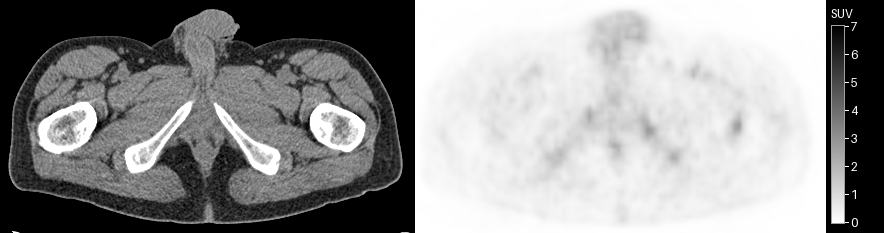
18F-FDG PET/CT, transverse slice; left: CT; right: PET, darker meaning more uptake.
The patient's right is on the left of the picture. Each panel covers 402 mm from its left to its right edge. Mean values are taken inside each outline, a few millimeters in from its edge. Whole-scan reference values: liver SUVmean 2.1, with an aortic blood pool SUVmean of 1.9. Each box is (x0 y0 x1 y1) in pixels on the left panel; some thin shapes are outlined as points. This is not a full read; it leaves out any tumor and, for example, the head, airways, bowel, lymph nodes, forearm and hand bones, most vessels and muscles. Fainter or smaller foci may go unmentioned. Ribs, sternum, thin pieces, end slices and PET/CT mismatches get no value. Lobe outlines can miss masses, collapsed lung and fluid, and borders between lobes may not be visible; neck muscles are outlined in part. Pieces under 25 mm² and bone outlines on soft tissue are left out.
Pelvis.
Anatomy and uptake:
Left gluteus maximus: (231 156 367 203); SUVmean about 0.5
Right gluteus maximus: (36 154 183 200); SUVmean about 0.5
Left iliopsoas: (304 87 326 104); SUVmean about 0.7
Right iliopsoas: (82 84 102 103); SUVmean about 0.6
Left inferior pubic (ischiopubic) ramus and ischium: outline 214,102 225,110 241,132 258,144 279,152 274,174 266,174 252,166 218,117; SUVmean about 1.4
Right inferior pubic (ischiopubic) ramus and ischium: outline 186,102 191,104 187,115 162,145 150,168 129,171 126,150 153,138; SUVmean about 1.4
Left femur: (310 103 365 151); SUVmean about 0.7
Right femur: (38 101 96 153); SUVmean about 0.5